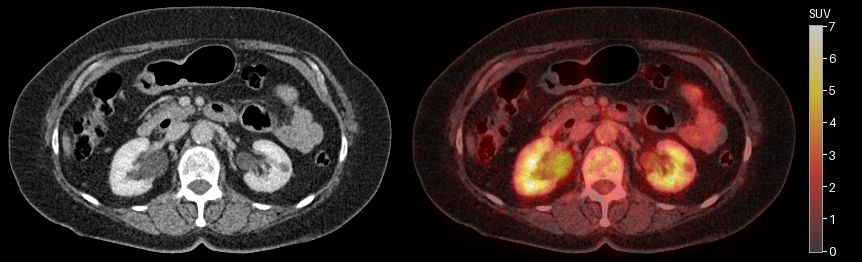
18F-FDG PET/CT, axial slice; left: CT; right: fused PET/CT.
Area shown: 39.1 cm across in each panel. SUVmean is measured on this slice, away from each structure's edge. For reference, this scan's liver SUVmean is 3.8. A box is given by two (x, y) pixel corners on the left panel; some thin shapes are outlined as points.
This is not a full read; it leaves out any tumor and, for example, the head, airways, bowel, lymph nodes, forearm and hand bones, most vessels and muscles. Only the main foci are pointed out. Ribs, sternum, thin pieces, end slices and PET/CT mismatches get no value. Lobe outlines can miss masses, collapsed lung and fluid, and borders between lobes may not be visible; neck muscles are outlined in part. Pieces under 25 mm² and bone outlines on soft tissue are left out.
Abdomen.
Left kidney (242, 140)-(292, 191): SUVmean 4.0, similar to the liver. Right kidney (110, 138)-(152, 196): SUVmean 4.5, above the liver. The liver is at (62, 131)-(72, 157). Pancreas (154, 103)-(192, 120): SUVmean 1.8, below the liver. Stomach (136, 43)-(238, 93): SUVmean 0.3, well below the liver. Aorta, (191, 125)-(212, 142), SUVmean 2.7, below the liver. The inferior vena cava is at (165, 123)-(187, 140), SUVmean 2.4, below the liver. Left deep back muscles, (207, 200)-(266, 233), SUVmean 1.1. Right deep back muscles (127, 203)-(195, 233): SUVmean 1.1. Vertebra (173, 148)-(223, 225): SUVmean 3.4. Right ribs: (53, 131)-(56, 153) and (82, 194)-(98, 204) and (133, 206)-(146, 210). The left ribs are at (339, 137)-(346, 160) and (296, 195)-(312, 207) and (253, 203)-(269, 208).
Increased uptake in or close to the right kidney lies at (122, 180)-(131, 188) and (124, 157)-(132, 167); highest among them: peak SUV 6.8 in this picture.